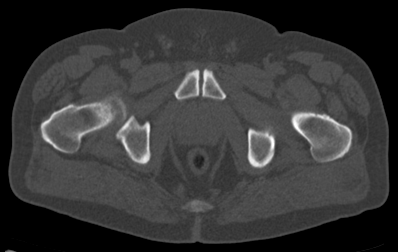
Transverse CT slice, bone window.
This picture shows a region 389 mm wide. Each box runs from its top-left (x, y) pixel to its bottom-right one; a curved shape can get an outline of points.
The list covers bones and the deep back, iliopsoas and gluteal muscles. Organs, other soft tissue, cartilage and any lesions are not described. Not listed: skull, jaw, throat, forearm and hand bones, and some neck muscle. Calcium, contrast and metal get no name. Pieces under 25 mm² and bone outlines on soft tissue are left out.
Pelvis.
On this slice:
Left ischium: (247, 128) to (274, 168)
Left pubic body: (203, 69) to (225, 100)
Right ischium: (116, 121) to (149, 163)
Right pubic body: (175, 69) to (199, 100)
Coccyx or lowest sacrum: (186, 200) to (209, 211)
Left femur: (289, 110) to (352, 162)
Right femur: (40, 94) to (127, 152)
Left gluteus maximus: (221, 161) to (362, 222)
Right gluteus maximus: (35, 152) to (172, 222)
Left iliopsoas: (286, 75) to (319, 105)
Right iliopsoas: (83, 66) to (118, 91)